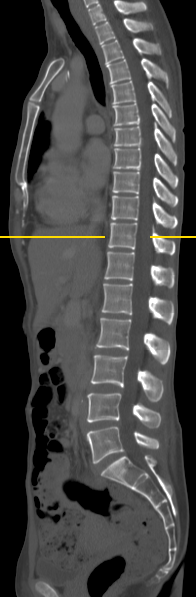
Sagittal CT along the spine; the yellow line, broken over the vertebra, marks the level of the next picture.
Level: T11.
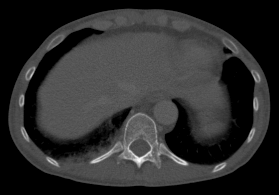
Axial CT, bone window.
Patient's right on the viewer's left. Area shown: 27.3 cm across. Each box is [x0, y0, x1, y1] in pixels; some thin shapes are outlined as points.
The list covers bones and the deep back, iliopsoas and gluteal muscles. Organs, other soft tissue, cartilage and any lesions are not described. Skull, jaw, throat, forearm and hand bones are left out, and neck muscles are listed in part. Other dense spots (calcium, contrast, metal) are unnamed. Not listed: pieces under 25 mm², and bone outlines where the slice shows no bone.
The T11 vertebra is at [118, 112, 160, 167]. The left 6th rib is at [223, 39, 236, 52]. Left 7th rib at [252, 70, 259, 81]. Left 8th rib at [252, 98, 257, 110]. Left 9th rib: [247, 128, 254, 141]. Left 10th rib: [213, 162, 225, 171]. The left 11th rib is at [159, 144, 187, 165]. Right 6th rib: [47, 35, 63, 49]. Right 7th rib: [25, 66, 35, 79]. The right 8th rib is at [19, 95, 23, 105]. Right 9th rib at [21, 127, 28, 140]. Right 10th rib at [46, 157, 57, 165]. Right 11th rib: [91, 142, 121, 163]. The left deep back muscles are at [142, 161, 192, 182]. The right deep back muscles are at [90, 161, 134, 179].